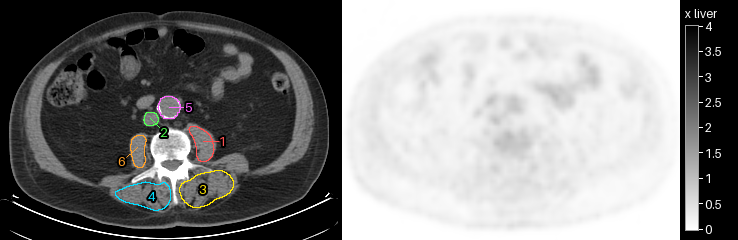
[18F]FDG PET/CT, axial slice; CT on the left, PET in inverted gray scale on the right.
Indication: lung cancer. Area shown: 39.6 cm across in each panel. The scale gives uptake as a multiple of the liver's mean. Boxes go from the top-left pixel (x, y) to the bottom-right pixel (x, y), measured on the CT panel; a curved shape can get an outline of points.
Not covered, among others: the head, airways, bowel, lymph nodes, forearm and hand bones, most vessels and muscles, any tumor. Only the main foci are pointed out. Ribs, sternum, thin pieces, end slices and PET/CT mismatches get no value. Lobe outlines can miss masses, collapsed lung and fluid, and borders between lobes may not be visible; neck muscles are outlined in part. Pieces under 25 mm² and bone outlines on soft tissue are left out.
The slice passes through the abdomen.
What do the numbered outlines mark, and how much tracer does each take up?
1: left psoas, mean uptake 0.5 times the liver's
2: inferior vena cava
3: left deep back muscles, mean uptake 0.4 times the liver's
4: right deep back muscles, mean uptake 0.3 times the liver's
5: aorta, mean uptake 0.8 times the liver's
6: right psoas, mean uptake 0.4 times the liver's
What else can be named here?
Vertebra: outline (166, 130) (180, 131) (187, 137) (189, 151) (185, 158) (197, 166) (189, 167) (186, 175) (180, 174) (176, 177) (176, 202) (172, 182) (167, 175) (146, 176) (132, 181) (154, 165) (152, 139); mean uptake 0.8 times the liver's